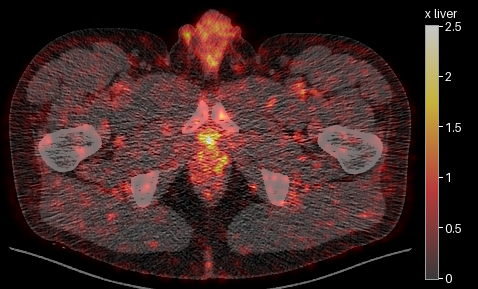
FDG PET/CT, transverse slice; fused image.
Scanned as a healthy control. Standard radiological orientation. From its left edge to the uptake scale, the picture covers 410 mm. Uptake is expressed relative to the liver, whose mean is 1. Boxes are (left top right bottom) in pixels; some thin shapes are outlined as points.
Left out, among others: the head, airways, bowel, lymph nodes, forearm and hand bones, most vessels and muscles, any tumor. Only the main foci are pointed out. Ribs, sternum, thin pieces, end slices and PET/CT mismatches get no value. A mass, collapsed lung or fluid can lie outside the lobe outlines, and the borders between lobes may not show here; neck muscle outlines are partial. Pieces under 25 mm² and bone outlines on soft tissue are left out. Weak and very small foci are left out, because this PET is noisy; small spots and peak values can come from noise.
Pelvis.
| Structure | Location | Uptake |
|---|---|---|
| left gluteus maximus | (230 179 380 253) | mean uptake 0.1 times the liver's |
| right gluteus maximus | (42 177 189 250) | mean uptake 0.2 times the liver's |
| left iliopsoas | (307 97 332 125) | mean uptake 0.2 times the liver's |
| right iliopsoas | (89 98 108 124) | mean uptake 0.1 times the liver's |
| left ischium | (261 169 289 205) | mean uptake 0.3 times the liver's |
| left pubic bone | (212 102 240 136) | mean uptake 0.8 times the liver's |
| right ischium | (132 171 158 207) | mean uptake 0.3 times the liver's |
| right pubic bone | (183 100 208 134) | mean uptake 0.8 times the liver's |
| left femur | (317 125 382 173) | mean uptake 0.2 times the liver's |
| right femur | (38 124 101 171) | mean uptake 0.2 times the liver's |